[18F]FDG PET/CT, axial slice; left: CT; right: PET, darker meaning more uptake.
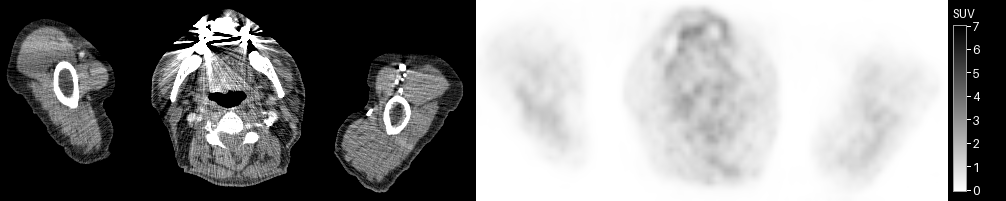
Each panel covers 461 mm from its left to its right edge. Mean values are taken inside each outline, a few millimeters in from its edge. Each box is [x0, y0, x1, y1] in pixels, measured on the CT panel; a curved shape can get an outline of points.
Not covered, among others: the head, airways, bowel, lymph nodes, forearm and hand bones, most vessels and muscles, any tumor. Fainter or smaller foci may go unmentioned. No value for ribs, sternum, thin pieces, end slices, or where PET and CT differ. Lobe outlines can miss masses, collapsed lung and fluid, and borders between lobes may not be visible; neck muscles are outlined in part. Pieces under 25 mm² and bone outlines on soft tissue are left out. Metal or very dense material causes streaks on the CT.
Level of the middle cervical spine.
On this slice:
Left humerus: [383, 89, 410, 134]; mean SUV 1.2
Right humerus: [53, 60, 78, 108]; mean SUV 1.0
Cervical vertebra: [204, 112, 242, 147] and [244, 134, 257, 142]; mean SUV 2.0